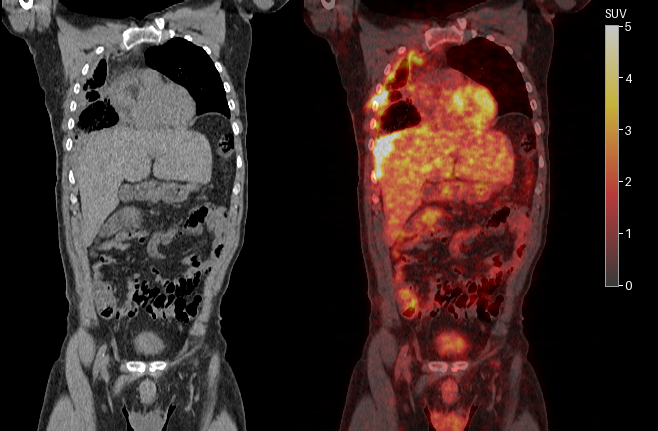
FDG PET/CT, coronal view; left: CT; right: fused PET/CT.
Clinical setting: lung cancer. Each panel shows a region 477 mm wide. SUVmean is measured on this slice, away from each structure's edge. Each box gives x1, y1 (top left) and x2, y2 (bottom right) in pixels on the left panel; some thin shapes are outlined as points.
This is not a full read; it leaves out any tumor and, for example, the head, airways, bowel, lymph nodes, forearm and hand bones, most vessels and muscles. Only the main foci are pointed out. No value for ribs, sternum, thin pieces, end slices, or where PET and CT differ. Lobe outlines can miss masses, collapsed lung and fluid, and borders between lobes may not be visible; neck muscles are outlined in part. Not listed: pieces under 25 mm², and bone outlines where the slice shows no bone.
The plane lies in the front part of the trunk.
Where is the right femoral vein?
At x1=101 y1=354 x2=109 y2=372.
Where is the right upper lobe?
At x1=84 y1=60 x2=105 y2=91.
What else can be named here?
Myocardium: x1=149 y1=82 x2=194 y2=126; SUVmean about 3.1
Right pubic bone near the pubic tubercle: x1=127 y1=362 x2=144 y2=372; SUVmean about 1.1
Left ribs: x1=185 y1=36 x2=190 y2=40 and x1=204 y1=47 x2=208 y2=53 and x1=215 y1=62 x2=220 y2=70 and x1=224 y1=82 x2=228 y2=91 and x1=228 y1=99 x2=233 y2=110 and x1=233 y1=122 x2=237 y2=134 and x1=237 y1=156 x2=240 y2=166 and x1=234 y1=184 x2=238 y2=192
Left ventricle: x1=159 y1=88 x2=189 y2=121; SUVmean about 3.1
Right humerus: x1=19 y1=0 x2=31 y2=8; SUVmean about 0.4
Right atrium: x1=111 y1=88 x2=132 y2=121; SUVmean about 1.7
Right ventricle: x1=131 y1=79 x2=166 y2=128; SUVmean about 1.9
Gallbladder: x1=118 y1=184 x2=132 y2=200; SUVmean about 1.3
Left femoral artery: x1=192 y1=358 x2=196 y2=366
Left lower lobe: x1=225 y1=112 x2=229 y2=117
Sternum: x1=123 y1=26 x2=160 y2=50
Left pubic bone near the pubic tubercle: x1=149 y1=362 x2=165 y2=372
Liver: x1=75 y1=127 x2=212 y2=246; SUVmean about 2.4 outside the focus
Right middle lobe: outline 89,90 95,90 99,94 99,98 96,98 95,100 96,101 101,101 103,105 104,104 104,99 105,99 105,106 106,107 107,105 107,108 108,109 111,109 111,110 108,111 109,112 109,117 109,112 108,111 104,111 99,106 96,106 95,108 92,108 91,106 89,106 90,103 94,103 95,102 94,100 86,100 85,94 and x1=107 y1=120 x2=114 y2=123 and x1=98 y1=84 x2=102 y2=87
Stomach: x1=162 y1=184 x2=198 y2=201; SUVmean about 2.0
Left clavicle: x1=156 y1=19 x2=163 y2=29
Right iliopsoas: x1=75 y1=332 x2=97 y2=364
Urinary bladder: x1=136 y1=334 x2=163 y2=353; peak SUV 2.9 in this picture
Left upper lobe: x1=145 y1=37 x2=228 y2=113; SUVmean about 0.5
Pancreas: x1=149 y1=186 x2=163 y2=201
Right external iliac or femoral artery: x1=93 y1=343 x2=106 y2=374; SUVmean about 1.0
Pulmonary artery: x1=140 y1=67 x2=158 y2=80; SUVmean about 1.3
Right ribs: x1=97 y1=47 x2=101 y2=53 and x1=83 y1=66 x2=86 y2=74 and x1=74 y1=84 x2=78 y2=93 and x1=71 y1=101 x2=74 y2=111 and x1=69 y1=118 x2=72 y2=128 and x1=67 y1=139 x2=70 y2=149 and x1=70 y1=172 x2=73 y2=183 and x1=71 y1=195 x2=74 y2=201
An area of increased uptake lies at the edge of the liver, covering x1=71 y1=133 x2=97 y2=177; peak over SUV 5, where the scale ends. Focal uptake in the chest, right of the midline, next to the right middle lobe and the right upper lobe, at x1=67 y1=86 x2=86 y2=106: peak over SUV 5, where the scale ends. A focus of increased uptake lies in the chest, right of the midline, next to the right upper lobe, at x1=104 y1=52 x2=119 y2=65; peak SUV 4.2 in this picture. There is a focus of increased uptake in the chest, right of the midline, next to the right upper lobe and a right rib (peak SUV 4.2 in this picture), at x1=85 y1=73 x2=91 y2=80. A focus of increased uptake lies in the lower chest or upper abdomen, right of the midline, next to a right rib, at x1=73 y1=124 x2=77 y2=128; peak SUV 3.9 in this picture.